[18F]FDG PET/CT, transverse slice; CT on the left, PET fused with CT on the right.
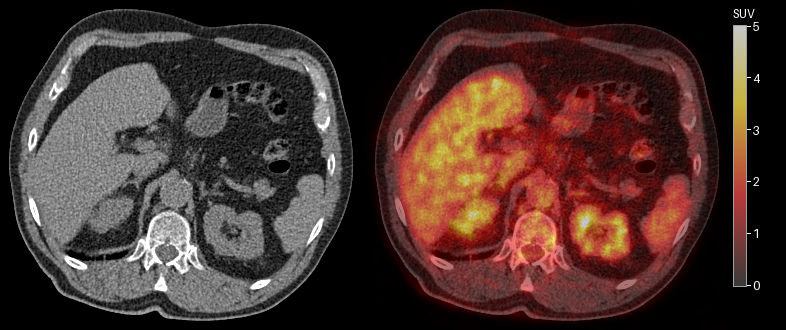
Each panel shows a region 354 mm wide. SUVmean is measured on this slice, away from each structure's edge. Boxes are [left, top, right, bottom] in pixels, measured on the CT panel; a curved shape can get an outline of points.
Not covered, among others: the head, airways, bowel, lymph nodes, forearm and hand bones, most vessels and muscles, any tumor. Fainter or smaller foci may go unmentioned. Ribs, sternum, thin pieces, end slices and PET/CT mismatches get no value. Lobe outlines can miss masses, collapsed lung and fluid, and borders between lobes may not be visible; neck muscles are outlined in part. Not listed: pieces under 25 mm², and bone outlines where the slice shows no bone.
Abdominal level.
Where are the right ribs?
At [50, 77, 63, 98] and [29, 127, 36, 149] and [30, 197, 38, 222] and [126, 241, 144, 260] and [64, 255, 85, 268].
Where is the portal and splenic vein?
At [136, 140, 155, 151] and [224, 177, 246, 191].
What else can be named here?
Stomach: [185, 86, 227, 136]; SUVmean 1.5
Left kidney: [204, 204, 263, 259]; SUVmean 2.9
Aorta: [160, 177, 190, 206]; SUVmean 2.2
Right kidney: [88, 197, 133, 232]; SUVmean 3.2
Left deep back muscles: [168, 274, 243, 308]; SUVmean 0.7
Spleen: [274, 175, 323, 251]; SUVmean 2.0
Liver: [33, 63, 173, 242] and [145, 150, 167, 162]; SUVmean 2.6
Left adrenal gland: [199, 183, 223, 197]
Right adrenal gland: [122, 177, 144, 188]
Left ribs: [319, 117, 328, 129] and [328, 153, 333, 171] and [308, 217, 323, 241] and [188, 248, 203, 267] and [251, 279, 270, 288]
Vertebrae (parts of two levels): [144, 210, 190, 273] and [154, 277, 166, 289]; SUVmean 2.3
Pancreas: [244, 178, 273, 199]; SUVmean 1.3
Right deep back muscles: [82, 264, 155, 296]; SUVmean 0.8
Inferior vena cava: [133, 155, 158, 176]; SUVmean 2.6
Increased uptake in or close to the left kidney lies at [215, 215, 223, 228]; peak above SUV 5, the top of the scale. On PET there is increased uptake at [103, 212, 111, 217], in or next to the right kidney (peak SUV 4.7 in this picture).